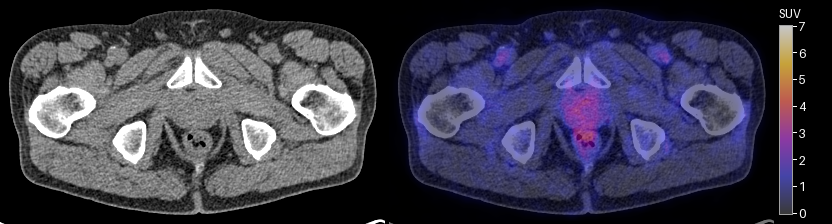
18F-FDG PET/CT, transverse slice; CT on the left, PET fused with CT on the right.
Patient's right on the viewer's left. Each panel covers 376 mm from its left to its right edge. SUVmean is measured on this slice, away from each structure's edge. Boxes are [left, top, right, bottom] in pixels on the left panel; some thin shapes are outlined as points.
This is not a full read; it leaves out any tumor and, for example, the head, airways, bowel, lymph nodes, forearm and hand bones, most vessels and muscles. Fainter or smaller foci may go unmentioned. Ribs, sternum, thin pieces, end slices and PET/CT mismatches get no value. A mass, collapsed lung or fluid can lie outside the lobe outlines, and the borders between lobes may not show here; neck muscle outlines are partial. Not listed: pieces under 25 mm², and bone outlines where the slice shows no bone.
Pelvis.
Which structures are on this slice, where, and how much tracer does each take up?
Structures:
- Left gluteus maximus: [210, 137, 354, 195]; mean SUV 0.5
- Right gluteus maximus: [31, 139, 181, 198]; mean SUV 0.6
- Left iliopsoas muscle: [282, 62, 310, 83]; mean SUV 0.9
- Right iliopsoas muscle: [71, 61, 104, 86]; mean SUV 1.0
- Left ischium: [242, 119, 275, 160]; mean SUV 1.1
- Left pubis: [194, 57, 221, 90]; mean SUV 1.4
- Right ischium: [113, 121, 146, 163]; mean SUV 1.0
- Right pubis: [167, 56, 190, 89]; mean SUV 1.3
- Left femur: [291, 84, 355, 135]; mean SUV 0.4
- Right femur: [29, 86, 95, 137]; mean SUV 0.5